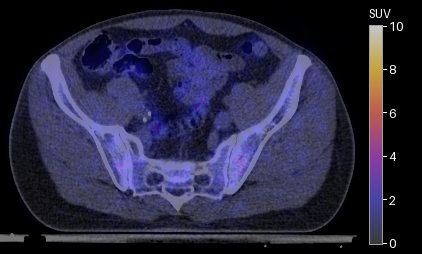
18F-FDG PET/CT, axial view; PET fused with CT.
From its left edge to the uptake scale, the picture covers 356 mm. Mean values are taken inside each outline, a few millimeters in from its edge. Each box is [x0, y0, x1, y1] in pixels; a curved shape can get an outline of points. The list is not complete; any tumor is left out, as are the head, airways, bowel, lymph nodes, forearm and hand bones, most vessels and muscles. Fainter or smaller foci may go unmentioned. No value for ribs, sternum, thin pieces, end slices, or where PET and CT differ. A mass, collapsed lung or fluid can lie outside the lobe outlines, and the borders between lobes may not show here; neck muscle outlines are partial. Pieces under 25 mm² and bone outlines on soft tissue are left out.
The slice passes through the pelvis.
Left iliac artery: [223, 95, 228, 103]. The right iliac artery is at [140, 95, 144, 102]. Left iliac vein at [220, 110, 231, 128]. Right iliac vein at [135, 103, 144, 117]. Left deep back muscles, [188, 198, 211, 215], SUVmean 0.5. Right deep back muscles [141, 195, 171, 214]: SUVmean 0.7. Left gluteus maximus [226, 161, 325, 215]: SUVmean 0.7. The right gluteus maximus is at outline 43,149 71,172 124,193 136,207 136,212 118,214 72,199 52,179 44,163, SUVmean 0.6. Left gluteus medius, outline 325,81 331,89 331,129 324,145 299,165 257,177 255,169 263,158 311,114 320,84, SUVmean 0.8. The right gluteus medius is at [29, 98, 102, 174], SUVmean 0.8. The left gluteus minimus is at outline 308,69 313,69 321,79 310,114 301,125 275,138 274,133 297,109 303,73, SUVmean 1.0. Right gluteus minimus outline 40,76 47,81 56,105 82,131 61,122 46,108 38,85: SUVmean 0.9. The left iliopsoas is at [226, 56, 294, 126], SUVmean 0.9. The right iliopsoas is at [66, 70, 139, 123], SUVmean 1.0. Left ilium outline 299,55 307,55 311,64 304,71 294,114 266,140 254,167 240,187 234,193 227,193 227,171 236,137 257,125 275,107: SUVmean 1.7. The right ilium is at outline 49,54 57,55 60,71 74,102 101,125 119,128 120,140 128,152 128,185 125,190 113,183 92,135 55,101 49,77 41,68 41,62, SUVmean 1.5. Sacrum, [120, 132, 235, 210], SUVmean 1.6.